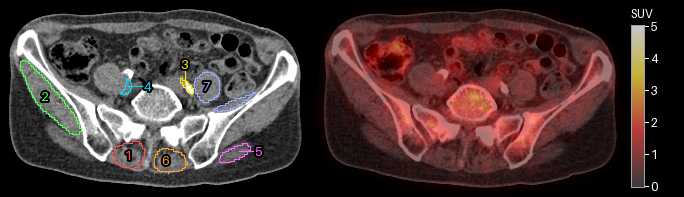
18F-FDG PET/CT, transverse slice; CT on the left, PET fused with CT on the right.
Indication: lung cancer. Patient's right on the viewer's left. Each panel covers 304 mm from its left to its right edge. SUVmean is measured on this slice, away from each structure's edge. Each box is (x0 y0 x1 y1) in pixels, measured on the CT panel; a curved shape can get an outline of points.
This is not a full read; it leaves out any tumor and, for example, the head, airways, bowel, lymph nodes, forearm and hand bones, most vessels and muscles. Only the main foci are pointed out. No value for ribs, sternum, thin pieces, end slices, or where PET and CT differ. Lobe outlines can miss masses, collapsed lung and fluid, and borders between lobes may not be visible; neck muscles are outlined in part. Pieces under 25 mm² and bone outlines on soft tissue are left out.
Pelvic level.
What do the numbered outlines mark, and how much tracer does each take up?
1: right paraspinal muscles, mean SUV 0.6
2: right gluteus medius, mean SUV 0.7
3: left iliac artery
4: right iliac vein
5: left gluteus maximus, mean SUV 0.4
6: left paraspinal muscles, mean SUV 0.7
7: left psoas and iliacus, mean SUV 0.9
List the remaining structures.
Right iliac artery: (123 69 131 77)
Left iliac vein: (165 75 187 97)
Right gluteus maximus: (45 125 84 157); mean SUV 0.5
Left gluteus medius: outline 286,83 290,86 290,96 278,114 256,133 226,145 225,138 232,126; mean SUV 0.7
Right psoas muscle: (94 63 125 93); mean SUV 0.8
Right iliacus muscle: (57 75 96 99)
Left iliac bone: outline 282,49 295,61 293,80 286,80 235,117 219,141 216,156 208,164 195,168 188,156 189,151 208,130 209,115 233,111 255,97 268,80 277,52; mean SUV 1.4
Right iliac bone: outline 28,29 36,32 42,57 51,73 72,94 93,105 94,117 111,143 104,161 95,157 83,142 82,126 65,95 24,54 17,53 18,38; mean SUV 1.2
Sacrum: (97 105 142 139) and (162 115 207 144); mean SUV 1.5
Vertebra: (132 85 181 119); mean SUV 2.1